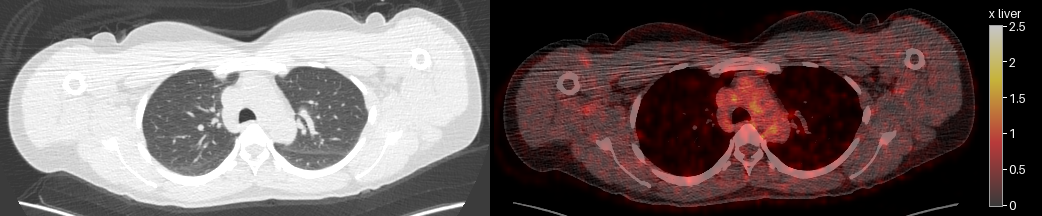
FDG PET/CT, axial slice (lung window); CT on the left, PET fused with CT on the right.
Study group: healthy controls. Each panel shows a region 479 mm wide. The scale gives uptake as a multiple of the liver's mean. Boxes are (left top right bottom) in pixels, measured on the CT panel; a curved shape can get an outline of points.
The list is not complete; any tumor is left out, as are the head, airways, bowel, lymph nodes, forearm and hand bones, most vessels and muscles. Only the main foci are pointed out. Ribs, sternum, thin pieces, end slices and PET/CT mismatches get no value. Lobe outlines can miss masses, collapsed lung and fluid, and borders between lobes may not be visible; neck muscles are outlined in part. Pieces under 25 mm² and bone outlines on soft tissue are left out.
Chest.
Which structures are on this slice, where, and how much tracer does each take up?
[{"structure": "left lower lobe", "location": "(274 144 344 169)"}, {"structure": "right lower lobe", "location": "outline 231,147 232,149 227,156 211,171 197,176 182,174 187,170 217,160"}, {"structure": "left upper lobe", "location": "(274 68 367 154)", "uptake": "mean uptake 0.2 times the liver's"}, {"structure": "right upper lobe", "location": "(142 71 238 173)", "uptake": "mean uptake 0.2 times the liver's"}, {"structure": "aorta", "location": "(245 81 293 139)", "uptake": "mean uptake 0.9 times the liver's"}, {"structure": "left deep back muscles", "location": "(258 164 283 185)", "uptake": "mean uptake 0.3 times the liver's"}, {"structure": "right deep back muscles", "location": "(226 164 251 183)", "uptake": "mean uptake 0.3 times the liver's"}, {"structure": "left humerus", "location": "(410 48 430 69)", "uptake": "mean uptake 0.2 times the liver's"}, {"structure": "right humerus", "location": "(63 72 85 94)", "uptake": "mean uptake 0.2 times the liver's"}, {"structure": "left scapula", "location": "(356 131 401 178)"}, {"structure": "right scapula", "location": "outline 112,137 116,141 125,163 156,186 146,183 135,175 114,151 104,145 103,140"}, {"structure": "sternum", "location": "(222 57 279 72)"}, {"structure": "vertebrae (parts of two levels)", "location": "(240 124 266 144) and (240 144 249 157) and (258 149 268 157) and (243 156 266 174) and (229 161 236 169) and (274 161 280 169)"}, {"structure": "right ribs", "location": "(177 64 194 71) and (137 95 146 124) and outline 237,141 239,149 227,169 200,185 183,185 164,177 158,171 187,178 207,175 228,157 and (138 144 149 161)"}, {"structure": "left ribs", "location": "(307 62 322 66) and (351 76 365 92) and (369 105 376 123) and outline 363,138 362,146 345,165 330,174 317,177 303,177 285,170 268,148 270,142 273,149 293,167 307,172 325,172 350,155"}]